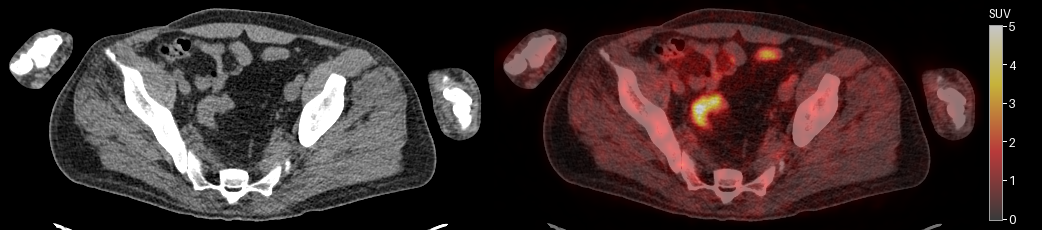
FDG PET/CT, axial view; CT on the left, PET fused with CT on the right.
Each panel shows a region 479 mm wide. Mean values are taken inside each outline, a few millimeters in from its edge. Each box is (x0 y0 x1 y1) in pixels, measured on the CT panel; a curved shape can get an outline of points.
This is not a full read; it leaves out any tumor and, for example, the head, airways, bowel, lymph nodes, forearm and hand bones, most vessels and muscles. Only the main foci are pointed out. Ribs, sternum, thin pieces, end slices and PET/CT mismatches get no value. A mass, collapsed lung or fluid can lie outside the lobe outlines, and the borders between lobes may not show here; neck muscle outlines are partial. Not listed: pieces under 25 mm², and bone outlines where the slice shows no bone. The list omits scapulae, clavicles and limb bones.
Pelvic level.
[{"structure": "left iliac artery", "location": "(295 74 305 83)"}, {"structure": "right iliac artery", "location": "(173 69 182 79)"}, {"structure": "left iliac vein", "location": "(284 80 298 100)", "uptake": "SUVmean about 1.2"}, {"structure": "right iliac vein", "location": "(178 78 189 94)"}, {"structure": "left deep back muscles", "location": "(250 198 255 203)"}, {"structure": "left gluteus maximus", "location": "(273 146 397 206)", "uptake": "SUVmean about 0.5"}, {"structure": "right gluteus maximus", "location": "outline 90,138 112,141 129,154 182,178 191,187 191,202 181,202 151,183 106,165 96,154", "uptake": "SUVmean about 0.6"}, {"structure": "left gluteus medius", "location": "(315 80 402 160)", "uptake": "SUVmean about 0.7"}, {"structure": "right gluteus medius", "location": "outline 82,80 92,81 100,99 124,123 146,138 157,151 155,156 138,153 115,137 90,133 79,123 75,97", "uptake": "SUVmean about 0.7"}, {"structure": "left gluteus minimus", "location": "outline 361,78 371,78 374,83 368,105 343,133 329,137 349,108 353,83", "uptake": "SUVmean about 0.7"}, {"structure": "right gluteus minimus", "location": "outline 98,66 105,66 117,77 126,103 148,126 149,133 118,113 96,79", "uptake": "SUVmean about 0.7"}, {"structure": "left iliopsoas", "location": "(301 50 362 99)", "uptake": "SUVmean about 0.8"}, {"structure": "right iliopsoas", "location": "(119 50 175 105)", "uptake": "SUVmean about 0.8"}, {"structure": "left hip bone", "location": "(299 74 345 145)", "uptake": "SUVmean about 1.2"}, {"structure": "right hip bone", "location": "outline 119,65 135,69 147,93 169,111 186,151 184,170 176,167 170,152 154,136 150,126 128,107 125,80 and (105 49 114 59)", "uptake": "SUVmean about 1.2"}, {"structure": "sacrum", "location": "outline 190,154 198,162 204,181 210,185 218,185 221,172 227,169 246,172 247,182 253,185 279,168 278,181 270,189 270,194 248,190 236,201 228,202 216,188 194,188 187,173", "uptake": "SUVmean about 1.0"}]
Further areas of uptake in the abdomen or pelvis: (201 98 222 119); peak over SUV 5, where the scale ends.